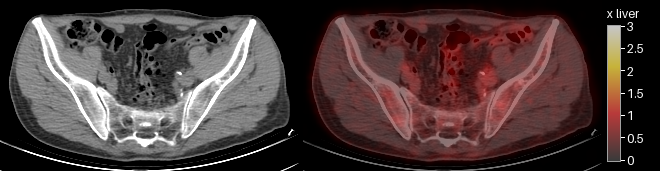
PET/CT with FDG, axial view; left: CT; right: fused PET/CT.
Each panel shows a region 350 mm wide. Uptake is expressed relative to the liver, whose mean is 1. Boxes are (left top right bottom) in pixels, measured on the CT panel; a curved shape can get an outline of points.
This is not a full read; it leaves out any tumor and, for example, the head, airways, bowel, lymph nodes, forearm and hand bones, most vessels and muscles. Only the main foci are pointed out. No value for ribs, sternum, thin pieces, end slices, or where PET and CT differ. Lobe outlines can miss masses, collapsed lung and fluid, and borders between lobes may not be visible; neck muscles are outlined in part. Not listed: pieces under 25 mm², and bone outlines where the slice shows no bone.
Pelvis.
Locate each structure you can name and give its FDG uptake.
Left iliac artery at (186 68 193 73). Right iliac artery: (99 65 104 70). Left iliac vein: (179 73 193 86). The right iliac vein is at (99 71 109 82). Left deep back muscles at (154 143 167 151). Right deep back muscles: (118 140 140 151). Left gluteus maximus (183 108 263 149): mean uptake 0.3 times the liver's. The right gluteus maximus is at outline 34,104 90,130 111,150 104,150 46,129 32,112, mean uptake 0.3 times the liver's. Left gluteus medius (215 40 277 110): mean uptake 0.3 times the liver's. The right gluteus medius is at outline 23,43 29,47 37,73 54,91 75,105 77,116 33,101 23,92 17,70 18,52, mean uptake 0.3 times the liver's. Left gluteus minimus, outline 254,31 264,37 254,67 246,78 224,91 242,68, mean uptake 0.3 times the liver's. The right gluteus minimus is at outline 32,32 37,38 45,64 67,89 67,94 59,91 38,70 31,53. Left iliopsoas outline 242,26 244,31 226,63 210,77 200,77 190,64 189,52 194,47 203,47 210,54 226,44: mean uptake 0.4 times the liver's. Right iliopsoas, (50 29 100 80), mean uptake 0.2 times the liver's. Left ilium outline 251,19 255,24 240,70 219,92 195,129 188,136 182,137 191,93 229,62: mean uptake 0.6 times the liver's. The right ilium is at outline 35,18 40,18 62,64 95,88 105,113 104,138 93,130 71,91 49,68 39,34 32,23, mean uptake 0.5 times the liver's. Sacrum (98 90 190 146): mean uptake 0.5 times the liver's.